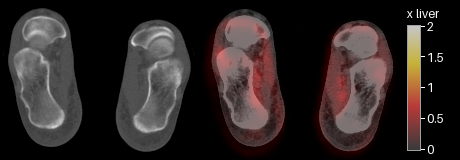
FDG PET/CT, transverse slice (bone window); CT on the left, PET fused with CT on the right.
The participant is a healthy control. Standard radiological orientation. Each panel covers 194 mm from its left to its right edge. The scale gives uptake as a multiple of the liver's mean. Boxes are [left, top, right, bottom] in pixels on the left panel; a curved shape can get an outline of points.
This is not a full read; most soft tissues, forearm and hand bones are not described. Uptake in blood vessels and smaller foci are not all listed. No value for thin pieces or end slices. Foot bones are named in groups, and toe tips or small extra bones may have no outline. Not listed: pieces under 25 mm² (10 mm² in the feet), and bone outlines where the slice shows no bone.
The slice passes through the ankles or feet.
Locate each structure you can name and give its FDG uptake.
Outlined structures:
Left tarsal bones: [131, 26, 182, 133]; mean uptake 0.1 times the liver's
Right tarsal bones: [14, 15, 65, 129]; mean uptake 0.1 times the liver's